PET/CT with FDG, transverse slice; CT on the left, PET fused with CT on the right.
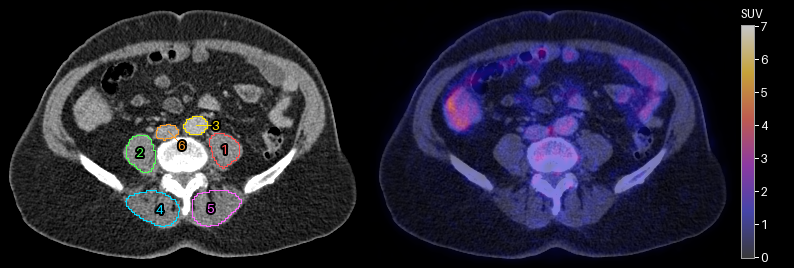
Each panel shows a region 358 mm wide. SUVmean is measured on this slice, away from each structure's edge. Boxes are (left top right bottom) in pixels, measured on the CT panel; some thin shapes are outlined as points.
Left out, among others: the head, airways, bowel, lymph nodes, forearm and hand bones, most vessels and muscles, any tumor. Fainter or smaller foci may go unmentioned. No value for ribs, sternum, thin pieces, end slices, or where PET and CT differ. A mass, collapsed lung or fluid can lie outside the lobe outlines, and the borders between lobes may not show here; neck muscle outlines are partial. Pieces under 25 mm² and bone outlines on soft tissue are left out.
Level of the iliac crests.
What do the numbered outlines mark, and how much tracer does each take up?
1: left psoas muscle, mean SUV 0.9
2: right psoas muscle, mean SUV 0.9
3: aorta, mean SUV 2.1
4: right paraspinal muscles, mean SUV 0.8
5: left paraspinal muscles, mean SUV 0.8
6: IVC, mean SUV 1.6
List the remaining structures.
Left iliac bone: outline 293,147 294,156 271,183 251,193 244,193 244,187 252,178 268,171; mean SUV 1.2
Right iliac bone: outline 78,154 113,175 122,189 118,191 112,188 87,171 81,165; mean SUV 0.9
Vertebrae (parts of two levels): (157 138 206 171) and (197 174 206 186) and (160 175 169 186) and (166 180 200 213); mean SUV 1.8